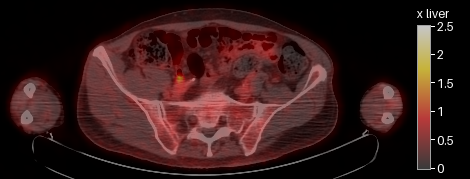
[18F]FDG PET/CT, transverse slice; PET fused with CT.
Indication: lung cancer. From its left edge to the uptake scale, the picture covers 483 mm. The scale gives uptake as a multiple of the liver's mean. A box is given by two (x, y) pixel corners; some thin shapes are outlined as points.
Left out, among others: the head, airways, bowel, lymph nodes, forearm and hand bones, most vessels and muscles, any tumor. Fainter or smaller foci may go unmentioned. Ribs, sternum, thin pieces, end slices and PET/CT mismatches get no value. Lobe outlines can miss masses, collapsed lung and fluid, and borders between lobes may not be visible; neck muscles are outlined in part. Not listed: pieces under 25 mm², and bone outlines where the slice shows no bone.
The slice passes through the pelvis.
The left iliac vein is at (236, 86)-(249, 96). The right iliac vein is at (172, 83)-(184, 94). The left deep back muscles are at (214, 138)-(238, 156), mean uptake 0.3 times the liver's. Right deep back muscles (180, 141)-(204, 157): mean uptake 0.4 times the liver's. Right gluteus maximus, (107, 126)-(160, 153), mean uptake 0.3 times the liver's. Left gluteus medius, (266, 85)-(323, 136), mean uptake 0.2 times the liver's. Right gluteus medius (87, 68)-(149, 131): mean uptake 0.3 times the liver's. Right gluteus minimus: (97, 62)-(115, 88). Left iliopsoas, (247, 73)-(306, 101), mean uptake 0.3 times the liver's. The right iliopsoas is at (112, 58)-(169, 98), mean uptake 0.3 times the liver's. Left ilium, outline (316, 65) (324, 69) (325, 78) (296, 101) (275, 112) (264, 126) (253, 152) (246, 155) (240, 139) (256, 117) (258, 104) (281, 104) (292, 99) (303, 89), mean uptake 0.5 times the liver's. Right ilium, outline (98, 47) (103, 48) (117, 78) (128, 90) (141, 98) (160, 102) (163, 122) (177, 144) (174, 154) (164, 149) (145, 112) (116, 85) (101, 61) (93, 54), mean uptake 0.6 times the liver's. Sacrum, (160, 92)-(257, 150), mean uptake 0.6 times the liver's.